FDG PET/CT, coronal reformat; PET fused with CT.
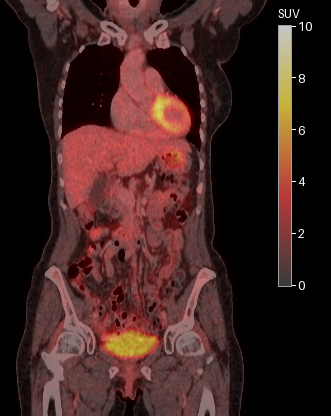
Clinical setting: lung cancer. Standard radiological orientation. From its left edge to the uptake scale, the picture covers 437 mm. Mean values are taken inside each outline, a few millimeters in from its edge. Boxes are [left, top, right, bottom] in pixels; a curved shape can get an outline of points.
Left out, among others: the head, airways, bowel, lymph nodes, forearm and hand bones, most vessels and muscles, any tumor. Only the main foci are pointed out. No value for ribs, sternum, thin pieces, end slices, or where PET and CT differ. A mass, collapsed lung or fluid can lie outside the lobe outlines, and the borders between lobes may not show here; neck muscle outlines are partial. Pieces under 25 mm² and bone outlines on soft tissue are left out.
The plane lies in the middle of the trunk.
Outlined structures:
- Urinary bladder: [99, 332, 158, 357]; peak SUV 7.3 in this picture
- Gallbladder: [85, 176, 107, 211]; SUVmean about 1.5, below the liver
- Liver: [62, 126, 190, 209]; SUVmean about 2.9
- Left lower lobe: [188, 139, 199, 149]
- Right lower lobe: outline 78,118 93,120 100,125 87,123 86,125 77,126 61,136 63,124 71,120 77,120
- Right middle lobe: [62, 84, 115, 126]; SUVmean about 0.5, well below the liver
- Left upper lobe: [147, 49, 199, 140]; SUVmean about 0.6, well below the liver
- Right upper lobe: [66, 45, 122, 87]; SUVmean about 0.5, well below the liver
- Pancreas: [114, 187, 129, 216] and [143, 184, 152, 198]; SUVmean about 1.9, below the liver
- Stomach: [157, 148, 190, 173]; SUVmean about 3.4, above the liver
- Left thyroid lobe: [132, 0, 145, 18]
- Right thyroid lobe: [119, 0, 131, 20]
- Myocardium: [147, 96, 192, 136]; SUVmean about 4.8, above the liver
- Right atrium: [110, 88, 136, 130]; SUVmean about 2.2, below the liver
- Left ventricle: [160, 101, 186, 134]; SUVmean about 3.8, above the liver
- Right ventricle: [127, 107, 162, 138]; SUVmean about 2.5, similar to the liver
- Aorta: [120, 49, 151, 104]; SUVmean about 2.2, below the liver
- Left external iliac artery: [161, 311, 165, 316]
- Right external iliac artery: [92, 311, 96, 318]
- Left external iliac or femoral vein: [163, 317, 166, 325]
- Right external iliac or femoral vein: [91, 319, 96, 325]
- Portal and splenic vein: [116, 186, 134, 203] and [113, 156, 120, 160] and [142, 197, 145, 200]; SUVmean about 2.3, below the liver
- Main pulmonary artery: [144, 67, 162, 96]; SUVmean about 2.3, below the liver
- Left gluteus medius: [207, 283, 221, 333]; SUVmean about 1.0
- Right gluteus medius: [34, 290, 51, 338]; SUVmean about 0.9
- Left gluteus minimus: [196, 289, 212, 336]; SUVmean about 0.9
- Right gluteus minimus: outline 51,281 56,287 61,310 54,327 51,328 46,340 43,342 48,331 52,312; SUVmean about 0.9
- Left iliopsoas: [166, 279, 194, 323] and [188, 360, 197, 374]; SUVmean about 1.1
- Right iliopsoas: [67, 289, 90, 325] and [63, 364, 70, 376]; SUVmean about 1.0
- Left ilium and acetabulum: outline 202,268 211,270 214,276 208,278 198,290 192,309 192,327 177,334 174,337 173,349 170,353 166,353 163,348 163,335 168,326 178,324 184,318 196,277; SUVmean about 1.4
- Left pubic bone: [140, 365, 150, 379]
- Right ilium and acetabulum: outline 51,266 56,266 60,272 76,318 87,326 93,334 95,348 92,353 88,353 87,343 84,338 82,340 78,334 69,333 64,327 66,313 61,294 54,281 45,276 45,272; SUVmean about 1.3
- Right pubic bone: [109, 365, 117, 378]
- Left clavicle: [144, 19, 166, 42]; SUVmean about 0.9
- Right clavicle: [101, 21, 125, 44]; SUVmean about 1.0
- Left femur: [175, 330, 203, 355] and [198, 386, 213, 415] and [198, 369, 201, 374] and [207, 358, 211, 363]; SUVmean about 0.7
- Right femur: [41, 332, 83, 415]; SUVmean about 0.7
- Right humerus: [46, 0, 57, 10]
- Right ribs: [97, 34, 109, 46] and [79, 47, 84, 53] and [66, 64, 68, 70] and [61, 81, 65, 89] and [59, 99, 61, 106] and [58, 111, 61, 117] and [58, 126, 61, 136] and [58, 154, 61, 162] and [60, 180, 62, 185] and [60, 201, 65, 207]
- Left ribs: [158, 36, 168, 48] and [180, 49, 185, 55] and [194, 66, 197, 74] and [198, 84, 202, 93] and [200, 101, 203, 108] and [200, 114, 204, 121] and [199, 129, 202, 140] and [199, 159, 202, 170] and [197, 184, 201, 192] and [196, 206, 199, 213]